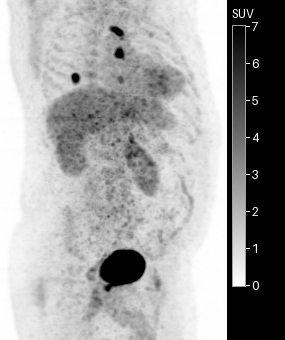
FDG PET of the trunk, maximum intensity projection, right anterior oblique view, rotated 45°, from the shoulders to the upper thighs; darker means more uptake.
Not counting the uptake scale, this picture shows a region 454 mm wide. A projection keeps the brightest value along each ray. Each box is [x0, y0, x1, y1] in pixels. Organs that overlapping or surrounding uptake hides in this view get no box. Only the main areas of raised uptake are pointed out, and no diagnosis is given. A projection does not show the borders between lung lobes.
| Structure | Location | Uptake |
|---|---|---|
| heart | [104, 56, 187, 102] | peak SUV 5.4 in this picture |
| liver | [44, 86, 164, 151] | projected value about SUV 3.6 |
| right kidney | [51, 122, 92, 178] | peak SUV 5.1 in this picture |
| left kidney | [119, 137, 162, 196] | peak SUV 5.8 in this picture |
| urinary bladder | [96, 248, 147, 292] | peak over SUV 7, where the scale ends |
Focal uptake over the pulmonary artery, at [112, 45, 125, 60]: peak over SUV 7, where the scale ends. Focal uptake in the right lung field, in or next to the right lower lobe, at [70, 72, 80, 84]: peak over SUV 7, where the scale ends. There is a focus of increased uptake in the left lung field, in or next to the left upper lobe (peak over SUV 7, where the scale ends), at [108, 24, 124, 36]. A focus of increased uptake lies over the left adrenal gland, at [129, 132, 135, 143]; peak SUV 6.4 in this picture. A focus of increased uptake lies over the liver, at [120, 106, 138, 117]; peak SUV 6.0 in this picture.